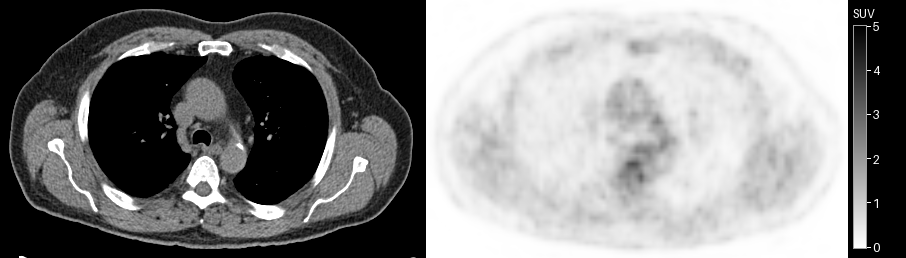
18F-FDG PET/CT, transverse slice; left: CT; right: PET, darker meaning more uptake.
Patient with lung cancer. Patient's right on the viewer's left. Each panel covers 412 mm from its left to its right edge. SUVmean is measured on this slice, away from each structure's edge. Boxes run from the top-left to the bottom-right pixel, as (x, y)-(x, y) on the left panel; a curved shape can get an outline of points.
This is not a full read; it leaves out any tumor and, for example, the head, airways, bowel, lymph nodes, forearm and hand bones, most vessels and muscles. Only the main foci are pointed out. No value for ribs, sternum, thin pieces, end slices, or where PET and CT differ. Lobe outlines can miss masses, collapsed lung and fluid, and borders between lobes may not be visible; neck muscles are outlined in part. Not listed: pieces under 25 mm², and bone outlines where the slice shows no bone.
Chest.
Anatomy and uptake:
Lower lobe of the left lung: (234, 146)-(322, 204); mean SUV 0.4
Lower lobe of the right lung: (94, 153)-(188, 196); mean SUV 0.5
Upper lobe of the left lung: (234, 57)-(327, 159); mean SUV 0.5
Upper lobe of the right lung: (89, 53)-(205, 162); mean SUV 0.4
Aorta: (187, 79)-(226, 119) and (220, 142)-(246, 173); mean SUV 1.3
Left paraspinal muscles: (206, 205)-(239, 229); mean SUV 1.0
Right paraspinal muscles: (161, 202)-(197, 226); mean SUV 0.9
Left scapula: outline (356, 157) (366, 160) (365, 168) (356, 172) (347, 187) (334, 198) (319, 202) (304, 221) (316, 201) (330, 198) (346, 185) (352, 172) (353, 160)
Right scapula: outline (54, 139) (63, 142) (63, 154) (69, 165) (71, 177) (80, 189) (90, 194) (96, 210) (89, 198) (71, 182) (64, 160) (49, 148) (49, 142)
Vertebra: (183, 156)-(228, 207); mean SUV 2.4
Right ribs: (118, 45)-(146, 59) and (80, 94)-(88, 139) and (104, 185)-(139, 209)
Left ribs: (282, 51)-(311, 70) and outline (332, 131) (334, 131) (334, 136) (330, 158) (323, 175) (314, 186) (315, 173) and (247, 200)-(282, 218)